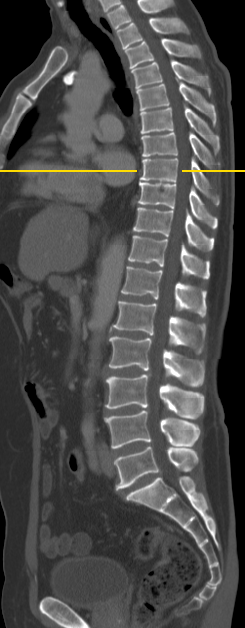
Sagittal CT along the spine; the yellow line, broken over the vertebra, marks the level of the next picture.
Level: T8.
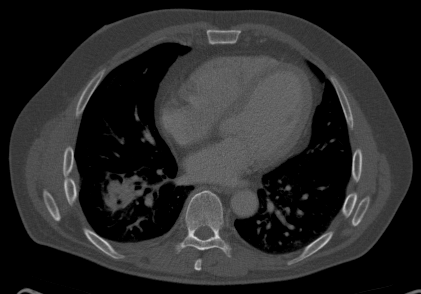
Transverse CT slice, bone window.
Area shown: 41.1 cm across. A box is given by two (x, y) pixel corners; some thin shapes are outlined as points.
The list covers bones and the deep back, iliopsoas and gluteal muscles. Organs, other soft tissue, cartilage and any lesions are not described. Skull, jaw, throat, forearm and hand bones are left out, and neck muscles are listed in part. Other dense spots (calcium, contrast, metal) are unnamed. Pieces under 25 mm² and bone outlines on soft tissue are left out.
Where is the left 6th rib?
At (353, 150)-(361, 181).
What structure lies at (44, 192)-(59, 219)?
Right scapula.
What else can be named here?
Part of T7: (194, 258)-(201, 269)
Right 5th rib: outline (100, 72) (102, 72) (101, 78) (85, 102) (84, 108) (75, 117) (75, 109) (80, 96) (89, 82)
Left 7th rib: (342, 193)-(356, 217)
Left 5th rib: outline (331, 78) (338, 82) (339, 88) (347, 99) (348, 108) (352, 115) (352, 129) (346, 121) (339, 95)
T8 vertebra: (174, 190)-(231, 257)
Right 6th rib: (63, 147)-(73, 175)
Right 7th rib: (65, 176)-(76, 206)
Left 8th rib: outline (326, 233) (332, 234) (321, 248) (306, 255) (298, 262) (288, 265) (288, 261) (298, 258) (305, 247)
Right deep back muscles: (154, 249)-(195, 269)
Sternum: (206, 29)-(240, 43)
Left scapula: (351, 197)-(368, 225)
Left deep back muscles: (205, 252)-(253, 272)
Right 8th rib: outline (85, 230) (104, 239) (115, 252) (124, 257) (115, 258) (102, 251) (89, 240)